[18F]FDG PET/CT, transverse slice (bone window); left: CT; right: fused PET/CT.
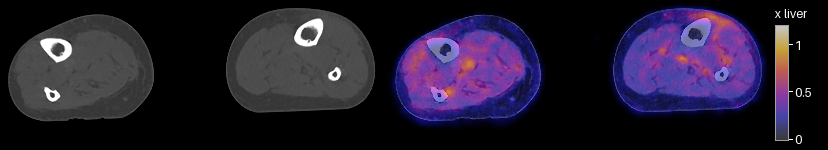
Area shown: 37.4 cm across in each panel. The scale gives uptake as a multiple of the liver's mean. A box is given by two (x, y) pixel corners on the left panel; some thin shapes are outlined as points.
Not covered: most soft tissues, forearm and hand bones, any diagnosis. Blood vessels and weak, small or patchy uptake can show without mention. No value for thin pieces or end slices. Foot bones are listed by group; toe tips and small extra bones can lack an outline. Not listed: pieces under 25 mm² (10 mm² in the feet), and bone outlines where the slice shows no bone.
The slice passes through the lower legs.
Anatomy and uptake:
Left fibula: (328, 66)-(341, 81)
Right fibula: (43, 86)-(60, 101)
Left tibia: (293, 17)-(324, 47); mean uptake 0.1 times the liver's
Right tibia: (40, 37)-(73, 62); mean uptake 0.2 times the liver's